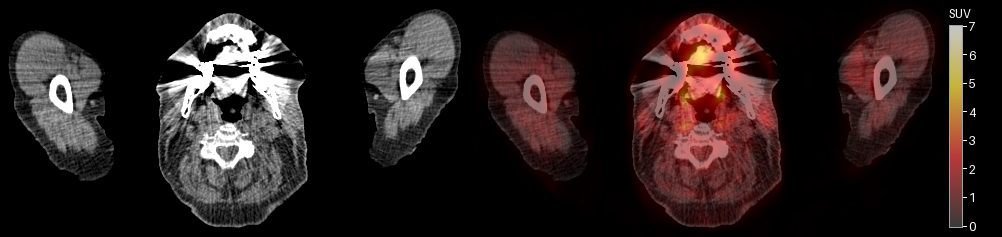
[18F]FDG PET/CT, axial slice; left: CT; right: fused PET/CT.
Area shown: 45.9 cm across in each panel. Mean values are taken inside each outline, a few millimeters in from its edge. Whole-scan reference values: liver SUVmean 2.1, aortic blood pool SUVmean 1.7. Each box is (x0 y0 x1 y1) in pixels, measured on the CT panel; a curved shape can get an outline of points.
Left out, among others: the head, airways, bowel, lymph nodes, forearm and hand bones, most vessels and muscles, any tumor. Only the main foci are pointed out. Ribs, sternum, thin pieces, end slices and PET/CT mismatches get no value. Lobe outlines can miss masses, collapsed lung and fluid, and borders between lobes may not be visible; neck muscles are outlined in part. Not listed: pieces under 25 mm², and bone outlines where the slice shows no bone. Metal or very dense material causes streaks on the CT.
Level of the upper cervical spine.
Left humerus, (399 57 421 100), SUVmean about 0.7. Right humerus, (50 75 72 114), SUVmean about 0.9. The cervical vertebrae (parts of two levels) are at (221 124 235 130) and (201 131 254 167), SUVmean about 1.6.
An area of increased uptake lies at the level of the upper neck, over 4 cm in front of the spine, near the midline, covering (204 41 240 109); peak SUV 4.8 in this picture. A focus of increased uptake lies at the level of the upper neck, left of the midline, in front of the spine, at (240 83 251 103); peak SUV 4.4 in this picture. A focus of increased uptake lies at the level of the upper neck, right of the midline, next to the spine, at (206 119 217 129); peak SUV 3.4 in this picture. A focus of increased uptake lies at the level of the upper neck, over 4 cm in front of the spine, near the midline, at (228 21 242 28); peak SUV 3.2 in this picture.